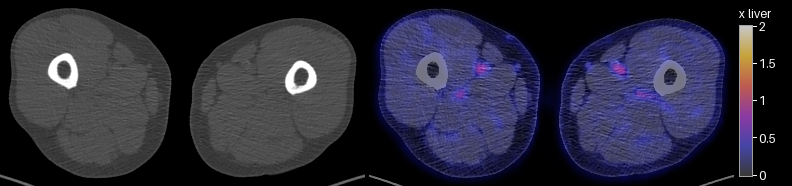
18F-FDG PET/CT, transverse slice (bone window); left: CT; right: fused PET/CT.
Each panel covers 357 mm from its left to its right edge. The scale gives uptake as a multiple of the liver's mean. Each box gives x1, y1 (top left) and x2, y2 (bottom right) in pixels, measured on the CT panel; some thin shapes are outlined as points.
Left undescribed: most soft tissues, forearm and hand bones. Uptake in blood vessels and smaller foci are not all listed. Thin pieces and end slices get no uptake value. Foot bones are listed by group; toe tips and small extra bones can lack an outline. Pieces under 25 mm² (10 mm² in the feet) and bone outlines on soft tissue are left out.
The slice passes through the thighs.
The left femur is at x1=284 y1=59 x2=317 y2=95, mean uptake 0.1 times the liver's. Right femur, x1=47 y1=52 x2=78 y2=89, mean uptake 0.1 times the liver's.